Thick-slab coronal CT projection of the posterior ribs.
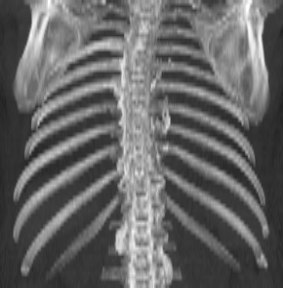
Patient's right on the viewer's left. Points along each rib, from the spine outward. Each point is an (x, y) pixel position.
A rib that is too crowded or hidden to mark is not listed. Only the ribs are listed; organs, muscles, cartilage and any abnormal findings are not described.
Right 3rd rib: (118, 11)
Right 4th rib: (115, 24)
Right 5th rib: (111, 42) (90, 48)
Right 6th rib: (108, 64) (87, 68) (65, 80)
Right 7th rib: (107, 85) (86, 89) (65, 98)
Right 8th rib: (107, 105) (86, 110) (65, 120)
Right 9th rib: (107, 127) (87, 135) (66, 145)
Right 10th rib: (108, 150) (88, 162) (69, 175)
Right 11th rib: (110, 173) (91, 191) (71, 206)
Right 12th rib: (112, 203) (92, 230) (72, 250)
Left 1st rib: (196, 8)
Left 2nd rib: (177, 1)
Left 3rd rib: (176, 14)
Left 4th rib: (172, 31) (192, 34)
Left 5th rib: (168, 49) (189, 50)
Left 6th rib: (166, 66) (186, 70) (207, 76)
Left 7th rib: (165, 85) (186, 89) (207, 95)
Left 8th rib: (165, 106) (186, 110) (207, 120)
Left 9th rib: (165, 127) (187, 133) (208, 143)
Left 10th rib: (166, 147) (188, 159) (210, 171)
Left 11th rib: (168, 173) (191, 190) (212, 204)
Left 12th rib: (171, 203) (192, 225) (213, 243)